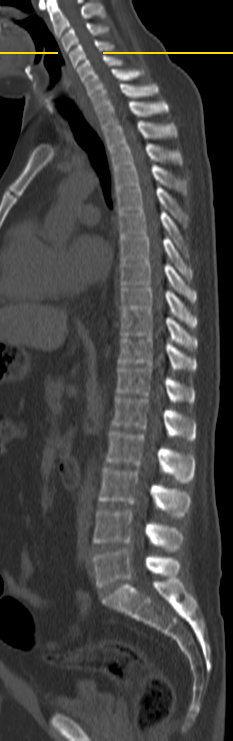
Sagittal CT along the spine; the yellow line, broken over the vertebra, marks the level of the next picture.
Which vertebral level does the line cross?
The slice is at C4.
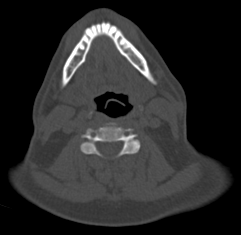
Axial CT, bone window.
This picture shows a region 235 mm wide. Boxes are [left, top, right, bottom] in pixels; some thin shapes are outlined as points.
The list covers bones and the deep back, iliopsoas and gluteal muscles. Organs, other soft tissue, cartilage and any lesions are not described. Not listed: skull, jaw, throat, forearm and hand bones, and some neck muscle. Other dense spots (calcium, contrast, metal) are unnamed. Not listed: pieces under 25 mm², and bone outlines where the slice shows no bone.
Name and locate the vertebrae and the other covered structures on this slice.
| Structure | Location |
|---|---|
| C4 vertebra | [81, 127, 140, 156] |